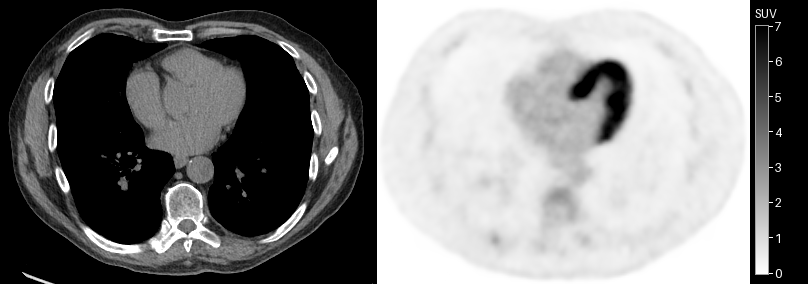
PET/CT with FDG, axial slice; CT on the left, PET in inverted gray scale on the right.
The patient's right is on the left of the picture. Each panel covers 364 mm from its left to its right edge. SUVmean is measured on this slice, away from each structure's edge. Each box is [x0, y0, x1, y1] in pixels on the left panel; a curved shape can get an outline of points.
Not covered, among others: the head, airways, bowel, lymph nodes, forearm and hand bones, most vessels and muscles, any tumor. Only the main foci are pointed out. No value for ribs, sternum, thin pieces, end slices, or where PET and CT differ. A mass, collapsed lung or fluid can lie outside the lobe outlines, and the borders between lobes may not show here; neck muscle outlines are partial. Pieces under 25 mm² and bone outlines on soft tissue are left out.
Thoracic level.
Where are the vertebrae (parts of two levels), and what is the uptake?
At [157, 183, 219, 252] and [184, 240, 191, 250]; SUVmean about 2.0.
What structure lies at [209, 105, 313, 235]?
Left lower lobe, SUVmean about 0.5.
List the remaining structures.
Right middle lobe: [54, 34, 164, 147]; SUVmean about 0.4
Left upper lobe: outline 240,36 259,37 284,49 304,80 308,93 308,104 280,110 244,133 242,130 247,127 259,103 255,82 258,75 254,74 254,67 245,58 203,45 208,40; SUVmean about 0.3
Right deep back muscles: [150, 243, 184, 262]; SUVmean about 0.8
Left scapula: [326, 148, 336, 163]
Left deep back muscles: [193, 242, 244, 259]; SUVmean about 0.6
Right ribs: [67, 34, 87, 51] and [45, 80, 53, 103] and [49, 126, 56, 152] and [56, 169, 68, 193] and [160, 221, 169, 235] and outline 85,229 116,244 139,245 140,250 129,253 107,250 94,242 and [150, 239, 157, 247]
Right lower lobe: [58, 133, 174, 242]; SUVmean about 0.7
Myocardium: outline 221,66 241,68 249,83 245,109 228,128 219,126 235,103 235,82 225,79 205,95 191,90 191,86; over SUV 7, where the scale ends
Right atrium: [123, 69, 164, 129]; SUVmean about 1.8
Aorta: [186, 156, 213, 182] and [163, 86, 184, 113]; SUVmean about 1.8
Right ventricle: [161, 48, 221, 85]; SUVmean about 2.1
Sternum: [155, 30, 192, 41]
Left atrium: [152, 112, 218, 155]; SUVmean about 1.9
Left ventricle: [186, 79, 236, 126]; SUVmean about 2.6
Left ribs: [281, 42, 298, 58] and [305, 74, 316, 94] and [311, 112, 320, 134] and [309, 156, 317, 179] and outline 302,206 304,206 303,212 291,228 277,239 261,242 273,235